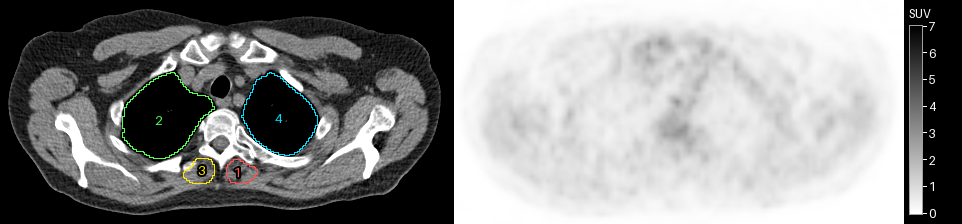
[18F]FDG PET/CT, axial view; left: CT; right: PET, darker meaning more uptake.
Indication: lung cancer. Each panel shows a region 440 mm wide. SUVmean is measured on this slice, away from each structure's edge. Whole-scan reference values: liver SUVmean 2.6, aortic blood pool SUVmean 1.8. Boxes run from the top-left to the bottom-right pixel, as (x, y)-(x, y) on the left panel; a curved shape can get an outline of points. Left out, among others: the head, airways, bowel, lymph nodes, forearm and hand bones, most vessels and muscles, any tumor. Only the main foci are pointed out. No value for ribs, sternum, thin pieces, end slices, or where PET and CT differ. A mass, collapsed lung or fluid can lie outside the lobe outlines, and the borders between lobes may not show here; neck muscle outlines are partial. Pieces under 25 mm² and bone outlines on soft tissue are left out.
Thoracic level.
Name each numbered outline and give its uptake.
1: left deep back muscles, SUVmean 0.9
2: right upper lobe, SUVmean 0.6, well below the liver
3: right deep back muscles, SUVmean 0.8
4: left upper lobe, SUVmean 0.7, well below the liver
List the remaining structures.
Left clavicle: (241, 41)-(280, 61); SUVmean 1.7
Right clavicle: (178, 41)-(207, 63); SUVmean 1.8
Left scapula: outline (379, 105) (392, 111) (394, 122) (389, 129) (373, 135) (371, 143) (379, 158) (371, 173) (364, 177) (365, 157) (360, 150) (353, 149) (331, 158) (353, 139) (369, 119) (372, 109); SUVmean 1.2
Right scapula: outline (59, 113) (72, 116) (88, 148) (102, 160) (111, 158) (128, 174) (116, 167) (88, 162) (84, 166) (86, 185) (81, 185) (80, 171) (72, 157) (71, 139) (55, 125); SUVmean 1.3
Sternum: (200, 35)-(219, 50) and (232, 35)-(244, 46)
Vertebrae (parts of three levels): (209, 109)-(238, 125) and (199, 119)-(252, 166) and (184, 163)-(192, 169); SUVmean 1.9
Right ribs: (150, 58)-(175, 78) and (112, 102)-(123, 125) and (110, 136)-(128, 152) and (150, 157)-(181, 171)
Left ribs: (281, 72)-(302, 91) and (316, 119)-(329, 138) and outline (239, 126) (258, 145) (275, 155) (290, 158) (305, 156) (308, 160) (295, 166) (267, 162) (239, 139)